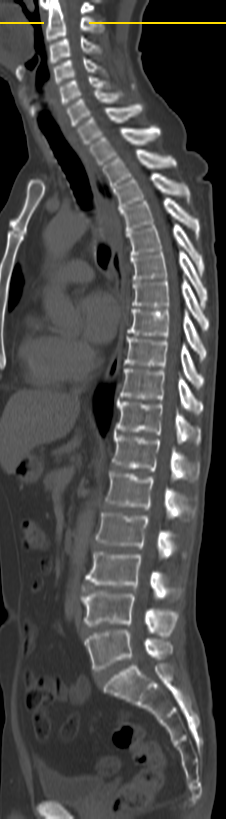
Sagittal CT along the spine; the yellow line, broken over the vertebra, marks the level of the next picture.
The slice is at C2.
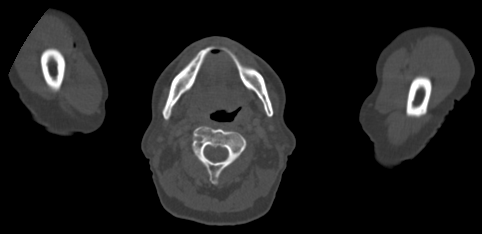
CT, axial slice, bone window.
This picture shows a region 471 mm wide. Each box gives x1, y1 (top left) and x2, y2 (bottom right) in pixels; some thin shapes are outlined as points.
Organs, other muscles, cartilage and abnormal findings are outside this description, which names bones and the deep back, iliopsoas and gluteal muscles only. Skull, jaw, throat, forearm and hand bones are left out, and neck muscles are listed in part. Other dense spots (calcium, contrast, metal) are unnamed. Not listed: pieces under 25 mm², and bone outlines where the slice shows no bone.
[{"structure": "C2 vertebra", "location": "x1=192 y1=126 x2=245 y2=184"}, {"structure": "left humerus", "location": "x1=406 y1=73 x2=431 y2=117"}, {"structure": "right humerus", "location": "x1=40 y1=46 x2=64 y2=91"}]